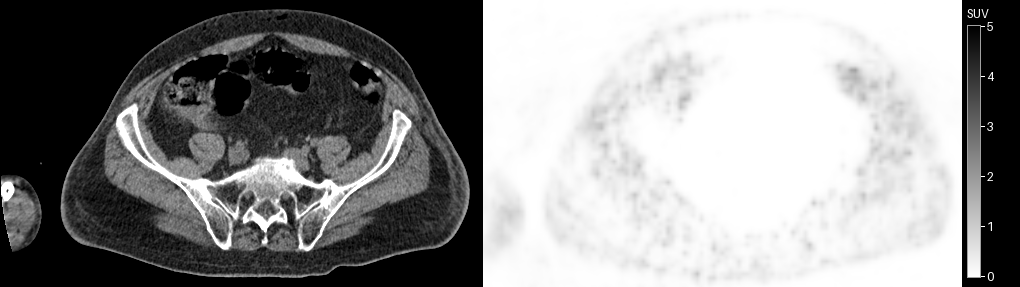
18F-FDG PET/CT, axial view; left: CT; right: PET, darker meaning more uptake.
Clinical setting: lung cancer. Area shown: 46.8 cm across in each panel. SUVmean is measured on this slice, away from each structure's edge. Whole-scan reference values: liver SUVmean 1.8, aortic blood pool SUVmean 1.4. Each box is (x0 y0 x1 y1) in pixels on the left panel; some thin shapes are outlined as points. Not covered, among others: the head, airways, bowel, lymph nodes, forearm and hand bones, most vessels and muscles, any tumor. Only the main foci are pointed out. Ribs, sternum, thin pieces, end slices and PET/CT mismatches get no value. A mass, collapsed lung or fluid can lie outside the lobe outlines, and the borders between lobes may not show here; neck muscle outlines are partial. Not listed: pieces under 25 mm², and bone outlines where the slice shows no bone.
The slice passes through the pelvis.
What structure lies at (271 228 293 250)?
Left deep back muscles, SUVmean about 0.1.
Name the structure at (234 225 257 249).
Right deep back muscles, SUVmean about 0.1.
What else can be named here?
Left iliac vein: (284 148 308 170); SUVmean about 0.0, well below the liver
Left gluteus maximus: (323 219 370 242); SUVmean about 0.1
Left iliac artery: (311 139 317 146)
Right iliac vein: (228 147 243 162)
Right iliopsoas: (143 131 223 178); SUVmean about 0.0
Left gluteus medius: outline 412,139 420,140 427,154 424,186 410,195 332,226 335,214 348,200 384,180 398,166; SUVmean about 0.5
Left iliopsoas: (317 120 391 181); SUVmean about 0.0
Sacrum: (201 158 332 232); SUVmean about 0.0
Right gluteus maximus: (149 213 207 242); SUVmean about 0.3
Right ilium: outline 133,103 137,106 135,120 140,135 152,157 178,176 192,181 200,179 201,191 228,216 231,221 228,249 215,243 201,213 186,192 127,148 116,126 116,118; SUVmean about 0.3
Left ilium: outline 394,110 403,112 410,121 397,157 389,168 344,199 309,251 299,249 298,232 302,219 330,195 333,184 347,186 381,160 393,132; SUVmean about 0.3
Right gluteus medius: outline 109,143 130,157 144,173 190,200 196,208 196,218 184,218 161,209 121,189 107,178 103,160; SUVmean about 0.4
Right iliac artery: (235 142 243 149)